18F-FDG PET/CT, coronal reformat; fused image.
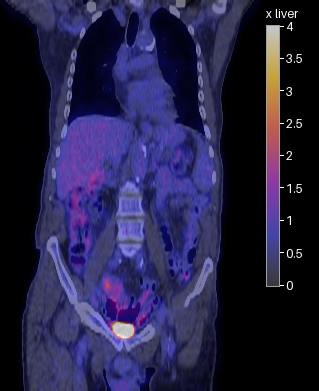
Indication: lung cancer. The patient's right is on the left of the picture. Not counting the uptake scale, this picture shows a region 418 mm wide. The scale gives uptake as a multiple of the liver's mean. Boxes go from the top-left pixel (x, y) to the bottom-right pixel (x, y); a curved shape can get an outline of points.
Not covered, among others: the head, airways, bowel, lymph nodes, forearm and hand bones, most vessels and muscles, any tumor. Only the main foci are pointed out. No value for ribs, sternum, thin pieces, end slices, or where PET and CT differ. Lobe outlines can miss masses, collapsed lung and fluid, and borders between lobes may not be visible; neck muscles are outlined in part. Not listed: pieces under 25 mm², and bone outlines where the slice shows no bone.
The plane lies in the middle of the trunk.
Outlined structures:
Left adrenal: (150, 156) to (155, 171)
Bladder: (110, 325) to (134, 337); peak above the display maximum of 4 x liver
Liver: (56, 116) to (132, 199); mean uptake on this slice 1.1 times the whole liver's mean
Lower lobe of the left lung: (198, 125) to (204, 134)
Lower lobe of the right lung: (68, 103) to (119, 121)
Middle lobe of the right lung: (70, 75) to (116, 112); about 0.2 x liver
Upper lobe of the left lung: (150, 9) to (201, 127); about 0.2 x liver
Upper lobe of the right lung: (74, 9) to (123, 77); about 0.2 x liver
Pancreas: (154, 147) to (172, 162); about 0.6 x liver
Spleen: (193, 135) to (210, 190); about 0.8 x liver
Stomach with its contents: (150, 128) to (185, 146); about 0.8 x liver
Heart muscle: (153, 94) to (176, 124)
Left atrium: (128, 81) to (161, 115); about 0.7 x liver
Left ventricle: (155, 100) to (166, 118)
Aorta: (130, 141) to (146, 180) and (136, 34) to (152, 46); about 0.8 x liver
Left iliac artery: (136, 253) to (143, 268)
Left femoral artery: (168, 332) to (173, 349)
Left external iliac or femoral artery: (161, 307) to (167, 315)
Right iliac artery: (111, 260) to (120, 265)
Right external iliac artery: (90, 294) to (94, 299)
Left external iliac or femoral vein: (156, 310) to (168, 346)
Left iliac vein: (133, 253) to (139, 262)
Right iliac vein: (114, 250) to (121, 259)
Right external iliac or femoral vein: (92, 300) to (97, 309)
IVC: (122, 109) to (135, 137) and (113, 141) to (126, 168)
Pulmonary artery: (127, 53) to (153, 71); about 0.7 x liver
Right gluteus medius: (30, 263) to (47, 312); about 0.3 x liver
Left gluteus minimus: (205, 278) to (209, 287)
Right gluteus minimus: (48, 256) to (59, 302); about 0.3 x liver
Left iliopsoas muscle: (168, 275) to (198, 340); about 0.3 x liver
Left psoas muscle: (147, 222) to (162, 274)
Right iliopsoas muscle: outline (109, 219) (112, 219) (113, 222) (112, 249) (108, 259) (95, 278) (88, 302) (79, 302) (76, 288) (66, 269) (76, 278) (79, 278) (80, 282) (84, 281) (92, 250) and (57, 325) to (76, 343); about 0.4 x liver
Left pubis: (124, 325) to (154, 349); about 0.6 x liver
Left iliac bone: outline (205, 260) (211, 260) (212, 271) (206, 275) (203, 287) (199, 293) (194, 293) (191, 296) (202, 274) and (185, 297) to (189, 306)
Right iliac bone, acetabulum and pubis: outline (49, 238) (56, 238) (59, 259) (75, 288) (77, 302) (87, 303) (87, 306) (97, 316) (100, 316) (110, 332) (113, 332) (114, 335) (121, 335) (123, 338) (121, 349) (117, 349) (104, 334) (94, 331) (93, 327) (81, 321) (81, 316) (76, 309) (75, 303) (70, 302) (65, 288) (62, 287) (59, 281) (53, 256) (47, 246); about 0.7 x liver
Left clavicle: (176, 0) to (184, 5)
Right clavicle: (87, 3) to (94, 12)
Left humerus: (213, 0) to (226, 15)
Vertebrae (parts of five levels): (130, 0) to (142, 5) and (122, 181) to (137, 193) and (117, 197) to (143, 215) and (117, 219) to (143, 240) and (120, 244) to (139, 255); about 0.8 x liver
Right ribs: (92, 9) to (100, 21) and (80, 28) to (84, 37) and (72, 50) to (75, 58) and (70, 66) to (73, 74) and (67, 78) to (71, 87) and (67, 91) to (70, 99) and (65, 106) to (69, 118) and (62, 125) to (66, 137) and (56, 147) to (59, 155) and (52, 169) to (55, 177)
Left ribs: (170, 6) to (179, 18) and (188, 25) to (193, 33) and (196, 47) to (200, 55) and (197, 63) to (201, 71) and (198, 78) to (201, 87) and (199, 91) to (202, 102) and (199, 106) to (204, 118) and (205, 125) to (209, 137) and (210, 147) to (212, 155) and (213, 172) to (215, 184)
There is also increased uptake at (106, 282) to (109, 287) (up to 2.2 x liver), outside the named organs.